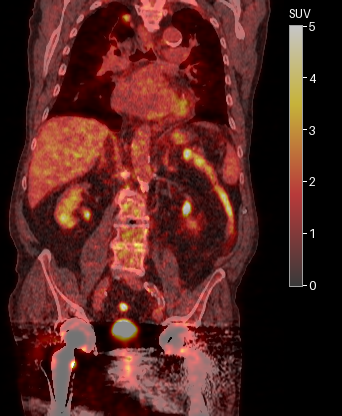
[18F]FDG PET/CT, coronal reformat; fused image.
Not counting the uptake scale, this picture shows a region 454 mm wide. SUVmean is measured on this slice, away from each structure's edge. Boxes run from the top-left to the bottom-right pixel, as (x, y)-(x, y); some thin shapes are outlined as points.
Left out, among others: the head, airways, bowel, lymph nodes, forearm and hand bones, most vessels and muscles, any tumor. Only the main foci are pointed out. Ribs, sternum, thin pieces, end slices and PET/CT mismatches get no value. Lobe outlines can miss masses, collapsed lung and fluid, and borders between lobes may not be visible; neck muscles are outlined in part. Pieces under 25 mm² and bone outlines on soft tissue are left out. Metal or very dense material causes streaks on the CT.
The plane lies in the middle of the trunk.
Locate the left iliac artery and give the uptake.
At (144, 281)-(164, 308); SUVmean 1.4.
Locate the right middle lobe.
Outline (81, 60) (100, 62) (96, 72) (99, 77) (105, 78) (102, 80) (97, 80) (92, 72) (92, 69) (85, 61).
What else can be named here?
Right ribs: (90, 2)-(100, 8) and (135, 6)-(140, 14) and (76, 15)-(82, 23) and (70, 28)-(75, 36) and (63, 47)-(69, 53) and (59, 64)-(65, 74) and (53, 84)-(58, 96) and (43, 109)-(47, 119) and (31, 139)-(35, 149) and (22, 176)-(25, 188)
Left external iliac vein: (153, 307)-(162, 318); SUVmean 1.8
Left pubic bone: (133, 367)-(144, 383); SUVmean 0.9
Right pubic bone: (110, 367)-(121, 381)
Left gluteus minimus: (204, 289)-(219, 325); SUVmean 0.7
Left ribs: (180, 0)-(194, 5) and (164, 9)-(166, 14) and (210, 19)-(217, 27) and (220, 37)-(225, 48) and (223, 54)-(227, 65) and (225, 75)-(229, 83) and (226, 94)-(231, 104) and (228, 118)-(234, 128) and (237, 146)-(241, 156) and (240, 172)-(243, 183) and (242, 210)-(246, 213)
Left femur: (159, 324)-(184, 353) and (189, 379)-(208, 415) and (186, 356)-(196, 368); SUVmean 0.6
Right iliac vein: (93, 275)-(108, 310); SUVmean 1.5
Myocardium: (178, 107)-(180, 111)
Right iliopsoas: outline (106, 208) (110, 210) (110, 235) (107, 242) (106, 258) (91, 288) (86, 290) (82, 303) (75, 303) (57, 286) (52, 266) (55, 262) (59, 268) (65, 268) (74, 275) (79, 283) (81, 282) (81, 259) (84, 247) (90, 234) (98, 226); SUVmean 0.9
Liver: (27, 118)-(107, 207); SUVmean 2.2
Left upper lobe: (172, 9)-(225, 111); SUVmean 0.7
Right gluteus minimus: (46, 287)-(56, 321); SUVmean 0.8
Spleen: (221, 142)-(238, 183) and (200, 124)-(217, 130); SUVmean 1.9
Left atrium: (116, 71)-(172, 115); SUVmean 1.7
Left kidney: (185, 215)-(197, 228)
Left gluteus medius: (217, 287)-(229, 323); SUVmean 0.7
Right femur: (49, 322)-(94, 415); SUVmean 0.3 outside the focus
Left adrenal gland: (163, 150)-(175, 170)
Right kidney: (54, 182)-(88, 228); SUVmean 2.6
Urinary bladder: (111, 319)-(136, 340); peak above SUV 5, the top of the scale
Left scapula: outline (217, 0) (239, 0) (240, 12) (238, 21) (243, 30) (243, 38) (236, 36) (233, 11) (222, 1); SUVmean 1.0
Right hip bone: outline (43, 249) (48, 249) (50, 253) (50, 271) (56, 286) (64, 292) (71, 302) (81, 307) (84, 316) (88, 320) (94, 334) (96, 353) (86, 351) (87, 341) (84, 336) (76, 333) (60, 333) (59, 326) (55, 325) (59, 318) (56, 298) (43, 273) (43, 266) (38, 259) (38, 255); SUVmean 1.1
Right lower lobe: (49, 60)-(119, 130); SUVmean 0.6
Stomach: (170, 129)-(194, 143); SUVmean 2.3
Vertebrae (parts of 7 levels): (140, 0)-(165, 10) and (141, 11)-(161, 27) and (148, 28)-(152, 31) and (122, 172)-(128, 177) and (118, 182)-(137, 200) and (116, 199)-(147, 218) and (110, 223)-(147, 246) and (110, 245)-(145, 274); SUVmean 2.2
Portal and splenic vein: (183, 152)-(194, 158) and (198, 148)-(203, 153)
Left lower lobe: (190, 111)-(227, 125); SUVmean 0.3
Left iliac vein: (127, 277)-(142, 289); SUVmean 1.4
Pancreas: (188, 154)-(204, 166)
Right adrenal gland: (98, 148)-(105, 168)
Aorta: (131, 124)-(150, 188) and (163, 28)-(180, 42); SUVmean 1.9
Right scapula: outline (64, 0) (70, 1) (67, 2) (63, 11) (57, 42) (50, 56) (45, 74) (43, 62) (46, 45) (60, 21); SUVmean 1.2
Left iliopsoas: (156, 251)-(211, 314); SUVmean 0.9
Pulmonary artery: (166, 49)-(185, 63) and (104, 60)-(126, 70); SUVmean 1.6
Right upper lobe: (70, 2)-(132, 63); SUVmean 0.7
Right gluteus medius: (19, 262)-(44, 321); SUVmean 0.8
Left hip bone: outline (216, 268) (222, 268) (224, 276) (210, 290) (199, 319) (199, 325) (197, 327) (189, 327) (190, 333) (188, 334) (170, 334) (166, 339) (166, 346) (160, 346) (158, 337) (164, 320) (169, 317) (187, 315) (197, 301) (198, 296) (206, 288); SUVmean 1.1
Increased uptake in or close to the right kidney lies at (62, 215)-(64, 220); peak SUV 4.3 in this picture.
Focal uptake at the edge of the right femur, at (71, 362)-(74, 366): peak above SUV 5, the top of the scale. Focal uptake at the edge of the portal and splenic vein, at (184, 152)-(188, 156): peak above SUV 5, the top of the scale. A focus of increased uptake lies in the lower neck or upper chest, right of the midline, next to the right upper lobe, at (123, 15)-(127, 20); peak SUV 3.2 in this picture.
There is also increased uptake at (221, 193)-(226, 201), (120, 304)-(125, 308) and (227, 204)-(230, 213) (brightest of these: peak above SUV 5, the top of the scale), outside the named organs. Uptake is also increased at (183, 202)-(190, 214) and (86, 212)-(88, 216) (brightest of these: peak above SUV 5, the top of the scale).